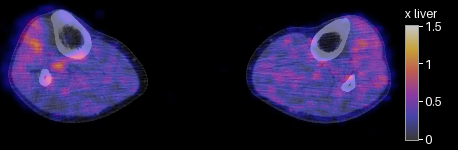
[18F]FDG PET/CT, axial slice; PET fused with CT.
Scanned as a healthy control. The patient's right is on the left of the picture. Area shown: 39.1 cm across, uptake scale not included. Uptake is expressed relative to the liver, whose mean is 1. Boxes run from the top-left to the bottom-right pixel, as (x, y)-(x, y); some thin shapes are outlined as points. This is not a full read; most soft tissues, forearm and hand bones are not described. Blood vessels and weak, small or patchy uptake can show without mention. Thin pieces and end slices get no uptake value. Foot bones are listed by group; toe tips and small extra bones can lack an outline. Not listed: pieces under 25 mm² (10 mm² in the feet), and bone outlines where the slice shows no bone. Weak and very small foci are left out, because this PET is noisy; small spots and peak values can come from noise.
The slice passes through the lower legs.
Outlined structures:
- Left fibula: (342, 75)-(355, 91)
- Right fibula: (39, 69)-(51, 85)
- Left tibia: (310, 19)-(349, 61); mean uptake 0.1 times the liver's
- Right tibia: (51, 10)-(91, 59); mean uptake 0.1 times the liver's